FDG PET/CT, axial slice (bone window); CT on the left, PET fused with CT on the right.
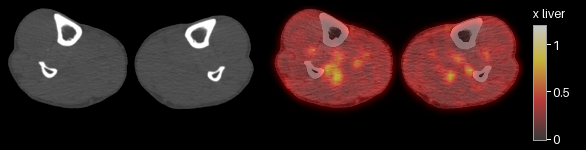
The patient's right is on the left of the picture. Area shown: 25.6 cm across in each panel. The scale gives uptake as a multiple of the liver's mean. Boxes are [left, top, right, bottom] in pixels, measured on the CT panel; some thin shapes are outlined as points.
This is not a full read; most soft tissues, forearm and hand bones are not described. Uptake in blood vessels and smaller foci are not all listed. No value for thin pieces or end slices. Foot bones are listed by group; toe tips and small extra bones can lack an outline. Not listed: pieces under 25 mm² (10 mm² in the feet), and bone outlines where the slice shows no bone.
Lower legs.
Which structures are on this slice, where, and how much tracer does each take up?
| Structure | Location | Uptake |
|---|---|---|
| left fibula | [207, 65, 224, 81] | - |
| right fibula | [39, 61, 57, 78] | - |
| left tibia | [184, 18, 216, 49] | mean uptake 0.1 times the liver's |
| right tibia | [53, 13, 82, 47] | mean uptake 0.1 times the liver's |